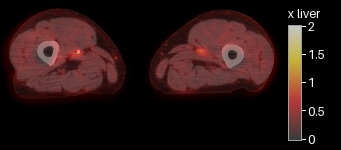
18F-FDG PET/CT, transverse slice; PET fused with CT.
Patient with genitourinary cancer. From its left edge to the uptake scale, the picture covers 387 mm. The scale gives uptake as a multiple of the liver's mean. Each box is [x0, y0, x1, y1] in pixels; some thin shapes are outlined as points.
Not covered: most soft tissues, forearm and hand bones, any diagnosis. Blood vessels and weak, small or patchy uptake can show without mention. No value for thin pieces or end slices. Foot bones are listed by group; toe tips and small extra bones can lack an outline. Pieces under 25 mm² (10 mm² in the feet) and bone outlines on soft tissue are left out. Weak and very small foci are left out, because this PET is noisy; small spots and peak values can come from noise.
Thighs.
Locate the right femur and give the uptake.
At [37, 40, 58, 65]; mean uptake 0.2 times the liver's.
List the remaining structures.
Left femur: [222, 44, 243, 67]; mean uptake 0.1 times the liver's